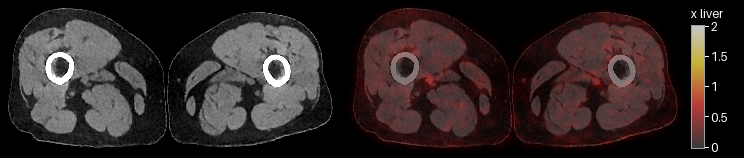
FDG PET/CT, axial slice; CT on the left, PET fused with CT on the right.
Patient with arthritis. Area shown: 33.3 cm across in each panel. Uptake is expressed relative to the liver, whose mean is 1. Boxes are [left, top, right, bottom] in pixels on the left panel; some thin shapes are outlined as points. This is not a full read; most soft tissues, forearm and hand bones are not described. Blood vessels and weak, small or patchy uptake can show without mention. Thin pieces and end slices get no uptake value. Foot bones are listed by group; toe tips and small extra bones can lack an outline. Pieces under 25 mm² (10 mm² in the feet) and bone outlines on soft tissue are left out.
The slice passes through the thighs.
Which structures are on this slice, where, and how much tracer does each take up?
| Structure | Location | Uptake |
|---|---|---|
| left femur | [262, 53, 291, 87] | mean uptake 0.1 times the liver's |
| right femur | [44, 51, 74, 84] | mean uptake 0.1 times the liver's |